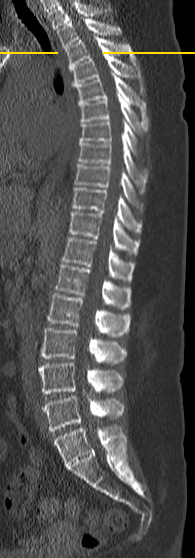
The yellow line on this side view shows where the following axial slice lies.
The slice is at T3.
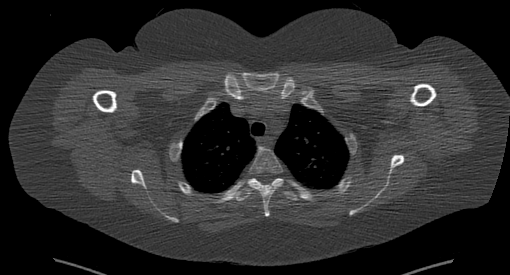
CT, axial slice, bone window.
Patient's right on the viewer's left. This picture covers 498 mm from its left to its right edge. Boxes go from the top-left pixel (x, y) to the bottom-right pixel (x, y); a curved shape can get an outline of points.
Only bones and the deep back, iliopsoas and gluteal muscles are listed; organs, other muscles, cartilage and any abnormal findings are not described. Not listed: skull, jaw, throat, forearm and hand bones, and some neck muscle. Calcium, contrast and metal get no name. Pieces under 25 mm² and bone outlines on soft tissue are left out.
T3: (250, 147) to (281, 173) and (262, 189) to (272, 215). Part of T4 at (249, 178) to (281, 189) and (237, 188) to (251, 200) and (284, 192) to (296, 200). Left rib 1 at (301, 87) to (321, 111). Left rib 2: (346, 133) to (357, 152). Left rib 3 at (338, 176) to (351, 192). Left rib 4 at (288, 181) to (313, 200). Right rib 1: (195, 98) to (215, 118). The right rib 2 is at (169, 139) to (181, 160). Right rib 3: (178, 181) to (189, 194). Right rib 4 at (217, 179) to (246, 202). Sternum at (239, 72) to (281, 91). The left clavicle is at (277, 77) to (296, 98). The right clavicle is at (222, 74) to (245, 99). The left humerus is at (409, 83) to (436, 106). Right humerus at (92, 90) to (117, 112). Left scapula: outline (394, 154) (402, 154) (404, 161) (392, 171) (388, 185) (376, 198) (350, 214) (351, 210) (364, 205) (384, 186) (390, 160). Right scapula at outline (135, 169) (141, 171) (147, 192) (153, 203) (161, 212) (176, 218) (176, 221) (167, 218) (154, 206) (146, 191) (140, 185) (131, 182) (131, 174). Left paraspinal muscles: (272, 193) to (300, 215). The right paraspinal muscles are at (230, 193) to (261, 215).